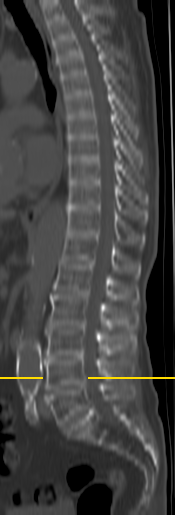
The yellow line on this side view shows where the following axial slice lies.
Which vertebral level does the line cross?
Level: L4.
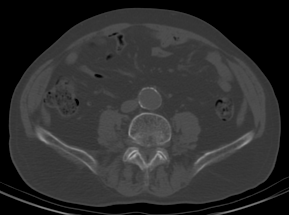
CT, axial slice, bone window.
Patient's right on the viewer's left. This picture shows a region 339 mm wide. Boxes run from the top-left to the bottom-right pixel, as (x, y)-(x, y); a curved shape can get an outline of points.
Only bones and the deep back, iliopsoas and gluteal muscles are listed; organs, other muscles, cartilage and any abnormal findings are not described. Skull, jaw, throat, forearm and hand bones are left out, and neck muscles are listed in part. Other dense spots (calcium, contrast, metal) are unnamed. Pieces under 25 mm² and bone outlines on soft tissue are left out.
L4 vertebra at (128, 113)-(170, 146) and outline (136, 152) (140, 154) (145, 163) (148, 163) (157, 153) (164, 160) (147, 173) (147, 184) (145, 184) (144, 171) (137, 164) (128, 160). Part of L5: (123, 147)-(136, 161) and (157, 149)-(168, 161). Left ilium: outline (248, 133) (251, 138) (246, 144) (195, 172) (194, 164) (204, 154). Right ilium at outline (40, 129) (91, 156) (95, 161) (94, 171) (72, 155) (38, 138). Left deep back muscles: (152, 165)-(190, 194). Right deep back muscles: (99, 160)-(140, 193). Right gluteus medius at (55, 149)-(80, 165). Left psoas: (174, 113)-(197, 146). Right psoas at (99, 111)-(120, 145).